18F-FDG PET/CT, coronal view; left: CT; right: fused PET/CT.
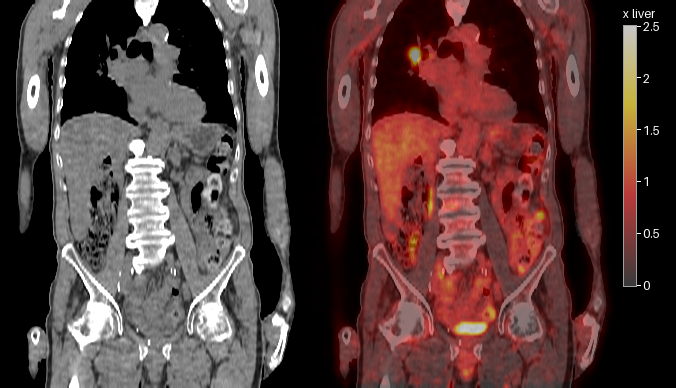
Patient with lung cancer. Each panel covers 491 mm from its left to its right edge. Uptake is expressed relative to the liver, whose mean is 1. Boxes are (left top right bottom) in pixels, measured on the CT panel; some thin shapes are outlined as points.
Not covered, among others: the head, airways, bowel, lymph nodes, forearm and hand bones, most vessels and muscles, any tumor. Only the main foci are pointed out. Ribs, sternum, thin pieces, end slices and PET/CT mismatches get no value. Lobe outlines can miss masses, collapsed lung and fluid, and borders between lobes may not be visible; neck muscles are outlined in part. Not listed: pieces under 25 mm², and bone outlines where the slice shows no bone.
The plane lies in the middle of the trunk.
The left adrenal gland is at (168 147 179 165). Urinary bladder, (138 322 175 334), peak over 2.5 x liver, where the scale ends. Liver, (60 113 131 240), mean uptake on this slice 1.0 times the whole liver's mean. The left lower lobe is at (203 94 235 127), mean uptake 0.2 times the liver's. Right lower lobe, (61 88 132 121), mean uptake 0.3 times the liver's. Right middle lobe, (64 69 118 93), mean uptake 0.3 times the liver's. The left upper lobe is at (152 0 226 99), mean uptake 0.2 times the liver's. The right upper lobe is at (66 0 140 71), mean uptake 0.2 times the liver's. Stomach (174 122 220 155): mean uptake 0.6 times the liver's. The myocardium is at outline 178,84 184,84 185,88 191,88 203,100 205,112 200,121 169,121 168,118 164,118 163,113 168,113 174,119 192,119 199,112 198,103 192,96 188,96 187,93 175,93 174,88 177,88. Left atrium, (130 75 172 109), mean uptake 0.8 times the liver's. Right atrium: (130 106 141 112). The left ventricle is at (164 91 198 118), mean uptake 0.6 times the liver's. The aorta is at (147 122 169 155) and (151 25 166 40), mean uptake 0.8 times the liver's. The left iliac artery is at (183 282 187 287) and (175 263 179 268). Right iliac artery at (118 272 123 290). Left iliac vein at (166 253 173 268) and (182 288 190 299). Right iliac vein: (122 257 131 296). The portal and splenic vein is at (182 153 189 155). Pulmonary artery, (114 59 146 77) and (155 47 173 65), mean uptake 0.8 times the liver's. Left gluteus medius (236 263 253 315): mean uptake 0.3 times the liver's. Right gluteus medius (53 266 70 318): mean uptake 0.4 times the liver's. Left gluteus minimus (224 272 240 318): mean uptake 0.3 times the liver's. Right gluteus minimus, (68 266 86 318), mean uptake 0.4 times the liver's. Left iliopsoas, outline 170,191 173,191 176,206 190,235 198,274 207,275 208,272 219,272 226,263 222,271 214,278 214,281 211,281 196,296 194,296 190,285 186,281 177,256 175,232 169,221 170,207 167,206 166,202 and (212 347 225 359), mean uptake 0.3 times the liver's. Right iliopsoas outline 121,194 126,200 128,234 125,238 124,259 118,272 113,293 108,293 86,271 84,263 92,272 102,272 105,268 107,247 114,231 and (84 347 93 356): mean uptake 0.4 times the liver's. Left ilium and acetabulum, outline 239,244 244,250 244,256 240,262 236,263 225,287 220,291 219,299 222,309 220,312 207,312 202,318 194,318 192,331 189,334 187,331 187,319 193,300 203,291 206,291 215,281 215,278 229,265 235,247 238,247, mean uptake 0.3 times the liver's. Left pubic bone at (162 344 170 359). Right ilium and acetabulum outline 65,244 72,244 80,265 114,300 121,316 121,334 119,334 115,321 111,321 101,312 90,312 87,309 90,299 89,291 75,266 62,256: mean uptake 0.4 times the liver's. The right pubic bone is at (139 344 147 359). The left femur is at (197 310 231 340), mean uptake 0.1 times the liver's. The right femur is at (69 310 113 349) and (70 372 78 387), mean uptake 0.3 times the liver's. The left humerus is at (256 56 267 96), mean uptake 0.2 times the liver's. Right humerus (27 75 39 109): mean uptake 0.2 times the liver's. Left scapula, (226 0 247 15), mean uptake 0.3 times the liver's. Right scapula at (53 0 70 18). The vertebrae (parts of 7 levels) are at (148 0 157 2) and (138 3 154 21) and (137 160 147 162) and (131 169 159 190) and (128 191 164 215) and (130 216 167 237) and (136 238 165 262), mean uptake 0.7 times the liver's. Right ribs: (75 13 81 24) and (66 38 70 46) and (62 59 66 65) and (59 78 64 87) and (57 100 62 112) and (55 125 58 140) and (56 153 61 168) and (60 181 64 187). Left ribs at (202 0 209 5) and (216 19 221 30) and (223 41 227 49) and (226 59 230 68) and (228 81 233 93) and (234 106 239 121) and (236 147 239 159) and (231 169 236 180).
Increased uptake in or close to the urinary bladder lies at (146 322 173 334); peak over 2.5 x liver, where the scale ends.
Focal uptake in the right lung field, in or next to the right upper lobe, at (97 47 109 65): peak over 2.5 x liver, where the scale ends.